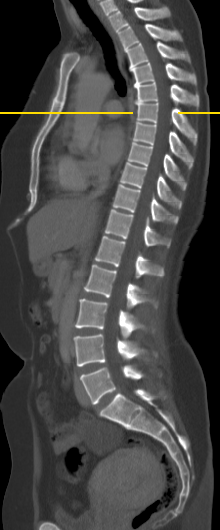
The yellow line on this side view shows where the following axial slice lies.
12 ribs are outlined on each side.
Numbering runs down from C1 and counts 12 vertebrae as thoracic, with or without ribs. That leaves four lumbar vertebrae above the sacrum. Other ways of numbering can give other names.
The slice is at T6.
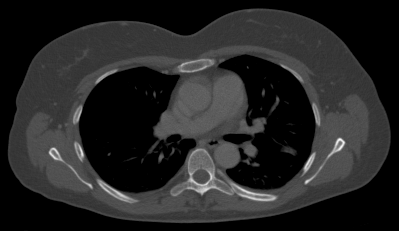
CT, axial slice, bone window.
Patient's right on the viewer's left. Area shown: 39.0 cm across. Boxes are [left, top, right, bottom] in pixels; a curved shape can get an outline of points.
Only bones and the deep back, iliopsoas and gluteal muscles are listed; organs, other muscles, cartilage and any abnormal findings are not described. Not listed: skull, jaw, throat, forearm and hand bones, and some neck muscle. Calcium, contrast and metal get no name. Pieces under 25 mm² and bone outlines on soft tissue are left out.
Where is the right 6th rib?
At [97, 179, 138, 203].
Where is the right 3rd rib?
At [96, 70, 116, 82].
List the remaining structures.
Right 5th rib: [74, 142, 83, 161]
Left scapula: [305, 137, 344, 183]
Left 3rd rib: [281, 65, 303, 81]
Right deep back muscles: [164, 191, 198, 209]
Sternum: [178, 58, 211, 72]
Left 6th rib: outline 224,178 251,193 272,194 275,198 262,201 261,199 251,199 239,195 224,181
Right 4th rib: [73, 105, 81, 124]
Right scapula: [49, 147, 91, 187]
Left 4th rib: [313, 103, 320, 126]
Left 5th rib: [301, 153, 315, 176]
T6 vertebra: outline 197,148 207,151 215,167 213,175 223,180 232,190 232,195 215,187 203,193 185,189 171,195 170,191 190,176 188,157
Left deep back muscles: [205, 191, 235, 207]